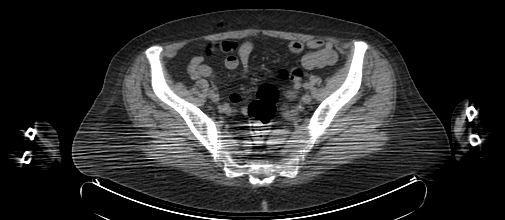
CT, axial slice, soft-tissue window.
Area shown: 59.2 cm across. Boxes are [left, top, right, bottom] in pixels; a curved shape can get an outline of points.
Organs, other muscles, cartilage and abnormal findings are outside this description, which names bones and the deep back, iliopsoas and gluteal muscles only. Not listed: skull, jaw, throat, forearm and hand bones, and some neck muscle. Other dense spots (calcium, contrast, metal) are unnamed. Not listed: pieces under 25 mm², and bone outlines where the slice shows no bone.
Pelvis.
On this slice:
- Left ilium: outline 357,41 367,46 362,57 359,86 310,145 310,121 320,104 335,93 349,76
- Right ilium: outline 153,46 161,48 158,60 169,89 196,107 212,122 217,141 215,156 196,137 183,117 155,93 151,65 145,54
- Sacrum: outline 219,141 223,147 221,149 238,166 252,163 281,166 291,159 298,159 296,174 289,177 278,172 270,182 262,183 252,183 247,173 227,176 224,163 217,157
- Left gluteus maximus: outline 373,120 379,122 386,135 380,146 347,159 311,180 304,180 300,176 302,169 334,139
- Right gluteus maximus: [143, 131, 224, 183]
- Left gluteus medius: outline 379,60 387,64 392,77 392,104 389,111 372,120 335,131 334,127 339,120 373,93 374,74
- Right gluteus medius: outline 128,83 134,84 150,105 185,126 191,137 158,126 141,126 135,122 128,113 124,100 124,90
- Left gluteus minimus: outline 366,52 375,57 370,91 350,108 341,111 343,104 361,85 362,61
- Right gluteus minimus: outline 143,62 152,89 178,116 159,107 145,95 140,76 140,65
- Left iliopsoas: outline 351,52 353,55 346,79 328,97 320,100 306,89 306,82 313,77 323,82 329,79 346,63
- Right iliopsoas: [166, 77, 208, 106]